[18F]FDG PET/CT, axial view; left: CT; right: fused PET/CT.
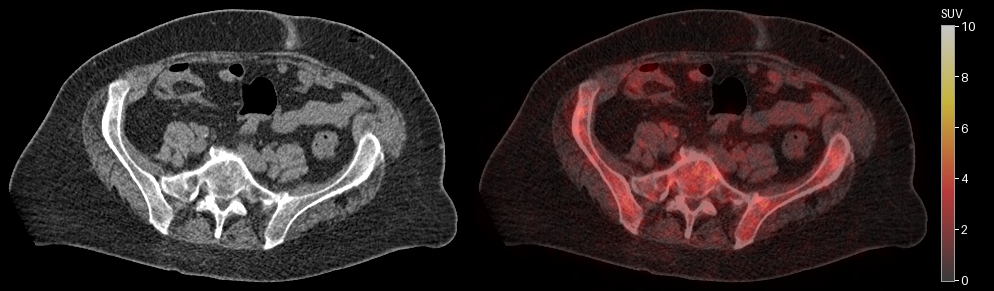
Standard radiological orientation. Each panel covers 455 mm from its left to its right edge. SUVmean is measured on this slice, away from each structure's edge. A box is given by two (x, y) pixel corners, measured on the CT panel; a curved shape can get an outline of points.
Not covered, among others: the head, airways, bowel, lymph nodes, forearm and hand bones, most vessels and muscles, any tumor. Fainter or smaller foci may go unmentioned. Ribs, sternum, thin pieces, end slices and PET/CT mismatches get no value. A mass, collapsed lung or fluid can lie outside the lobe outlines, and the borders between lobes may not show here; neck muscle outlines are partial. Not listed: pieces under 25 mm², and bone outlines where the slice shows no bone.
Pelvic level.
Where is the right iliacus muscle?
Outline (126, 139) (140, 153) (159, 164) (160, 169) (152, 172) (138, 164) (126, 146).
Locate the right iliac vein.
At (191, 138)-(205, 153).
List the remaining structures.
Left iliac artery: (263, 147)-(273, 160)
Left paraspinal muscles: (225, 219)-(259, 249); mean SUV 1.0
Left iliacus muscle: outline (345, 165) (341, 177) (322, 189) (302, 194) (292, 190) (292, 187) (298, 184) (321, 181)
Right iliac bone: outline (118, 79) (128, 82) (120, 110) (120, 140) (134, 163) (156, 179) (160, 194) (170, 205) (173, 218) (168, 224) (167, 234) (149, 221) (145, 196) (128, 168) (109, 146) (101, 129) (109, 85); mean SUV 2.7
Left gluteus medius: outline (375, 173) (379, 176) (378, 189) (364, 206) (345, 217) (318, 224) (305, 234) (292, 232) (295, 221) (309, 210) (331, 199) (345, 198); mean SUV 0.6
Sacrum: (160, 150)-(250, 223) and (262, 195)-(279, 209) and (228, 187)-(239, 197); mean SUV 2.4
Right paraspinal muscles: (175, 211)-(213, 243); mean SUV 1.1
Right psoas muscle: (163, 124)-(194, 160); mean SUV 1.4
Left iliac bone: outline (365, 131) (376, 136) (382, 153) (382, 160) (370, 175) (362, 183) (306, 207) (288, 225) (281, 243) (265, 249) (265, 231) (280, 199) (285, 195) (310, 195) (341, 178) (354, 160) (360, 136); mean SUV 2.6
Right gluteus medius: outline (86, 128) (91, 128) (99, 136) (111, 157) (136, 185) (145, 201) (142, 212) (101, 180) (86, 152) (83, 141); mean SUV 0.8
Left iliac vein: (238, 144)-(267, 172); mean SUV 1.2
Right iliac artery: (195, 125)-(208, 137)
Left psoas muscle: (269, 145)-(305, 178); mean SUV 1.1
There is increased uptake at (237, 174)-(246, 180) (SUV up to 4.5 here).